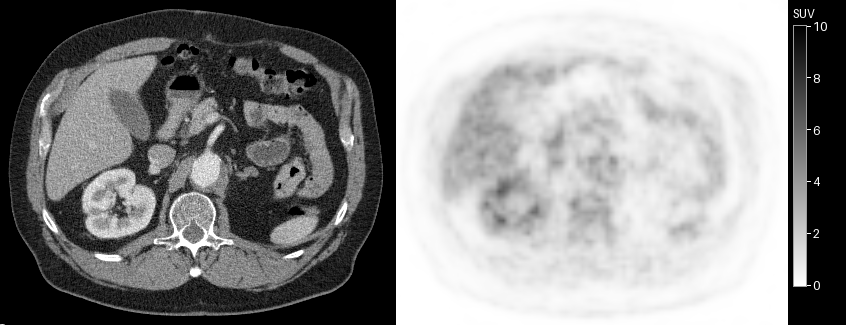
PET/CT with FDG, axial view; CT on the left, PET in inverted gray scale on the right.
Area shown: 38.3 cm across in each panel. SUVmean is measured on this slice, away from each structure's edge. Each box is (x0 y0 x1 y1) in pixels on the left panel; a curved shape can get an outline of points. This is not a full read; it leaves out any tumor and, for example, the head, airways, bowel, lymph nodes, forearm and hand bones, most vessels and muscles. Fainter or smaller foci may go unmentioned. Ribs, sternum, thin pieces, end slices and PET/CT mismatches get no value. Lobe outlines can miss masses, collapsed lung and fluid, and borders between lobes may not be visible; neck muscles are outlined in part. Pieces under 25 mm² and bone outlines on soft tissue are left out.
Abdomen.
On this slice:
- Left adrenal gland: (238 167 257 178)
- Gallbladder: (109 90 148 135); SUVmean 1.5, below the liver
- Right kidney: (83 168 154 238); SUVmean 3.7, above the liver
- Liver: (46 56 156 199); SUVmean 3.1
- Pancreas: (187 97 216 133); SUVmean 2.2, below the liver
- Spleen: (271 216 317 244); SUVmean 2.2, below the liver
- Stomach: (166 71 203 109); SUVmean 0.6, well below the liver
- Aorta: (191 153 223 187); SUVmean 2.9, similar to the liver
- Inferior vena cava: (147 145 174 167); SUVmean 2.9, similar to the liver
- Portal and splenic vein: (207 113 219 123)
- Left deep back muscles: (201 247 283 286); SUVmean 1.0
- Right deep back muscles: (89 248 188 287); SUVmean 1.0
- Left psoas: (221 216 226 229)
- Right psoas: (158 214 165 230)
- Vertebrae (parts of two levels): (154 191 233 256) and (191 268 199 275); SUVmean 2.9
- Right ribs: (40 142 48 150) and (43 210 56 232) and (95 254 119 260)
- Left ribs: (344 138 353 144) and (335 202 347 223) and (286 250 303 256)
On PET there is increased uptake at (98 180 118 198), (98 215 109 224) and (134 206 142 215), in or next to the right kidney (highest among them: peak SUV 6.5 in this picture).